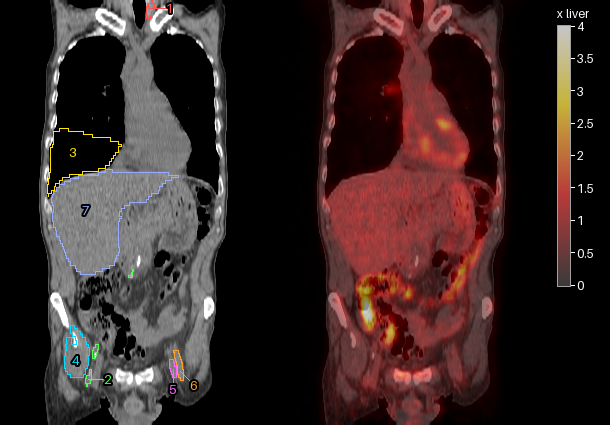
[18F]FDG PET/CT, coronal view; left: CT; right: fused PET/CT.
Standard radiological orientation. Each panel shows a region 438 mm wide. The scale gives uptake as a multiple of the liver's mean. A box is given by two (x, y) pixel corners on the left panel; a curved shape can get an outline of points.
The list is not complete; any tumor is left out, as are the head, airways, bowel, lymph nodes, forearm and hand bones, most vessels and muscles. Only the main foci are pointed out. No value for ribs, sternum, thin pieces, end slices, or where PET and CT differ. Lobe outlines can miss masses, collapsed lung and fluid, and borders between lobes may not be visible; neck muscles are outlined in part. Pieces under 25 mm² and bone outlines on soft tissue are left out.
The plane lies in the front part of the trunk.
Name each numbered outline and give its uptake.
1: left lobe of the thyroid
2: right iliac or femoral artery
3: lower lobe of the right lung, about 0.2 x liver
4: right iliopsoas muscle, about 0.5 x liver
5: left external iliac or femoral vein
6: left external iliac or femoral artery
7: liver, here 1.0 times the whole liver's mean
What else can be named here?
Lower lobe of the left lung: (187, 159)-(218, 190); about 0.2 x liver
Middle lobe of the right lung: (56, 103)-(123, 143); about 0.2 x liver
Upper lobe of the left lung: (152, 34)-(218, 165); about 0.2 x liver
Upper lobe of the right lung: (56, 34)-(123, 115); about 0.3 x liver
Pancreas: (128, 203)-(171, 236); about 0.9 x liver
Stomach with its contents: (159, 178)-(196, 252); about 1.1 x liver
Right lobe of the thyroid: (123, 0)-(133, 18)
Heart muscle: outline (160, 119) (176, 122) (191, 137) (192, 155) (184, 168) (159, 168) (158, 165) (152, 165) (152, 162) (147, 158) (147, 134) (151, 134) (154, 137) (158, 158) (166, 162) (167, 166) (180, 166) (181, 162) (184, 162) (187, 158) (189, 147) (184, 134) (180, 133) (179, 130) (160, 130); about 1.7 x liver
Right atrium: (122, 112)-(143, 158); about 1.0 x liver
Left ventricle: (148, 122)-(188, 165); about 1.2 x liver
Right ventricle: outline (144, 134) (146, 134) (145, 155) (148, 161) (151, 162) (151, 165) (146, 165) (145, 161) (138, 161) (138, 156) (140, 155) (144, 143)
Aorta: (129, 62)-(154, 121) and (134, 244)-(142, 265); about 0.8 x liver
Right external iliac or femoral vein: (92, 353)-(102, 383)
IVC: (112, 150)-(127, 171)
Pulmonary trunk: (149, 87)-(173, 121); about 0.8 x liver
Right gluteus minimus: (56, 316)-(58, 324)
Left iliopsoas muscle: (186, 319)-(202, 368)
Left pubic bone near the pubic tubercle: (136, 369)-(152, 383); about 1.2 x liver
Left iliac bone: (204, 297)-(213, 318); about 0.6 x liver
Right iliac bone: (51, 294)-(68, 327) and (73, 334)-(76, 346); about 0.8 x liver
Right pubic bone near the pubic tubercle: (116, 369)-(132, 383)
Left clavicle: (151, 6)-(173, 30); about 0.9 x liver
Right clavicle: (96, 9)-(124, 33); about 0.9 x liver
Right ribs: (95, 28)-(104, 33) and (69, 41)-(74, 49) and (58, 56)-(63, 61) and (54, 72)-(58, 83) and (53, 91)-(56, 102) and (51, 116)-(56, 127) and (45, 137)-(52, 149) and (45, 166)-(48, 180)
Left ribs: (171, 28)-(180, 33) and (196, 41)-(202, 46) and (207, 56)-(212, 61) and (214, 72)-(217, 86) and (214, 100)-(217, 111) and (215, 119)-(220, 133) and (216, 144)-(222, 158) and (218, 178)-(222, 196)
A focus of increased uptake lies in the right lung field, in or next to the upper lobe of the right lung, at (108, 87)-(119, 93); up to 1.6 x liver.
There is also increased uptake at (79, 278)-(96, 330), (107, 325)-(116, 343), (180, 266)-(187, 274), (112, 284)-(117, 293), (127, 291)-(132, 296) and (177, 281)-(182, 286) (brightest of these: peak above the display maximum of 4 x liver), outside the named organs.